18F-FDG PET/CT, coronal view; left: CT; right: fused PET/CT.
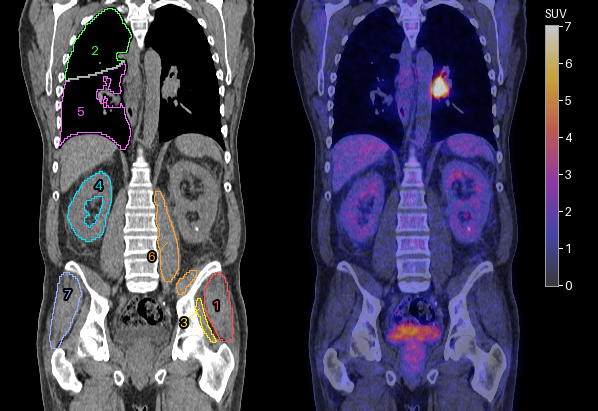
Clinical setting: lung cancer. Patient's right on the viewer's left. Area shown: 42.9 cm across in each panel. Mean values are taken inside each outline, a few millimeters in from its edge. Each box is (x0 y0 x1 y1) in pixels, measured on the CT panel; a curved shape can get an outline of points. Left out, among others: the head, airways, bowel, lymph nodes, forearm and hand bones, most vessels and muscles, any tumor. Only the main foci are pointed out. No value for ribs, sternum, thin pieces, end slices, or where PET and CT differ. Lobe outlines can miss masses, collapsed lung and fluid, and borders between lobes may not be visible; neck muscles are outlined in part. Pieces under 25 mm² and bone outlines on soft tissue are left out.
The plane lies in the back part of the trunk.
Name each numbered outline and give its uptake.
1: left gluteus medius, SUVmean 0.7
2: right upper lobe, SUVmean 0.5, well below the liver
3: left gluteus minimus, SUVmean 0.8
4: right kidney, SUVmean 1.9, similar to the liver
5: right lower lobe, SUVmean 0.5, well below the liver
6: left iliopsoas, SUVmean 0.8
7: right gluteus medius, SUVmean 0.6
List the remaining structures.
Right adrenal gland: (109 156 112 160)
Left kidney: (169 160 218 241); SUVmean 1.8, similar to the liver
Liver: (59 133 116 192); SUVmean 1.9
Left lower lobe: (159 56 224 147); SUVmean 0.5, well below the liver
Left upper lobe: (145 6 211 59); SUVmean 0.4, well below the liver
Spleen: (175 133 220 159); SUVmean 1.9, similar to the liver
Aorta: (142 49 161 147); SUVmean 1.2, below the liver
Right gluteus minimus: outline 85,298 88,302 88,312 77,337 67,346 60,346 70,335; SUVmean 0.8
Right psoas: (101 191 124 275); SUVmean 0.8
Right iliopsoas: (83 266 108 296); SUVmean 0.8
Left ilium and acetabulum: outline 212,261 217,261 220,269 200,283 193,297 197,324 201,328 202,335 199,339 187,339 179,342 178,348 183,349 187,356 183,359 180,357 173,359 172,347 179,324 177,302 179,298 186,296 198,274 204,266; SUVmean 1.0
Left inferior pubic (ischiopubic) ramus: (154 368 164 384); SUVmean 0.9
Right ilium and acetabulum: outline 69,261 72,261 80,268 89,286 100,297 105,298 107,311 103,315 103,331 105,332 107,359 96,359 94,357 95,343 89,339 82,339 80,335 87,313 90,311 90,300 92,298 81,278 73,271 65,269 65,265; SUVmean 0.9
Right inferior pubic (ischiopubic) ramus: (114 370 124 386); SUVmean 0.9
Sacrum: (126 282 156 292); SUVmean 1.3
Left femur: (182 336 233 401); SUVmean 0.6
Right femur: (51 347 80 391) and (76 338 96 357); SUVmean 0.5
Left scapula: outline 205,0 222,0 221,2 221,16 222,17 222,22 224,24 224,35 225,36 225,53 226,54 226,59 227,60 227,63 229,66 229,70 230,71 230,82 229,83 227,83 226,82 226,71 227,70 227,68 226,67 226,62 225,61 225,41 224,40 224,36 223,35 223,24 221,20 221,17 219,14 219,11 217,10 217,9 215,8 214,6 212,5 211,3 208,3 208,2 207,1 205,1; SUVmean 1.0
Right scapula: outline 69,0 75,0 75,3 73,3 67,10 64,10 56,19 52,43 52,63 50,66 51,87 50,93 48,95 46,91 46,71 49,67 51,43 54,31 53,4 54,2 65,4; SUVmean 1.1
Vertebrae (parts of 9 levels): (127 0 150 18) and (131 21 147 33) and (134 34 144 46) and (132 158 146 166) and (129 169 150 185) and (126 190 153 207) and (123 214 156 232) and (123 236 157 254) and (125 259 157 279); SUVmean 1.6
Right ribs: (106 0 114 3) and (118 6 125 10) and (81 17 91 23) and (70 36 74 44) and (62 54 68 65) and (59 73 63 82) and (57 86 61 97) and (56 101 60 110) and (57 116 60 127) and (54 137 58 147) and (53 161 56 172) and (53 191 58 200)
Left ribs: (151 0 190 8) and (150 17 152 20) and (198 19 205 27) and (208 36 213 44) and (212 54 217 63) and (216 69 222 80) and (219 86 223 97) and (219 105 223 115) and (221 126 225 136) and (225 152 229 162) and (225 182 229 190)
Focal uptake in the chest, left of the midline, next to the left lower lobe and the aorta, at (158 69 177 98): peak above SUV 7, the top of the scale.
Further areas of uptake in the abdomen or pelvis: (118 325 147 339), (152 328 157 333) and (146 336 151 339); highest among them: peak SUV 5.3 in this picture.